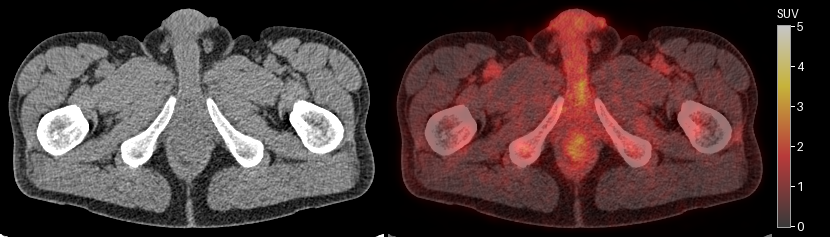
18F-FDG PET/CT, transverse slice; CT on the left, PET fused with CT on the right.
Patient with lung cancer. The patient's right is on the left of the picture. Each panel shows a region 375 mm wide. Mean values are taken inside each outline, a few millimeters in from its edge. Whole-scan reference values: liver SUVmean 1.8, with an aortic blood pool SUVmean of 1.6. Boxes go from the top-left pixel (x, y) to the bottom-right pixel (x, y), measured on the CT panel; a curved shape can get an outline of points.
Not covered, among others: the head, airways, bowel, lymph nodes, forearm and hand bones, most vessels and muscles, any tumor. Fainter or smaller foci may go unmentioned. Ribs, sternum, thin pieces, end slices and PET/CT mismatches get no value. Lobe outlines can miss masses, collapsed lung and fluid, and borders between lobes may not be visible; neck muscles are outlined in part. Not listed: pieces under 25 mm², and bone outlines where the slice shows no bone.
Pelvic level.
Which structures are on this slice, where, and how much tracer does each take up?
The left gluteus maximus is at (210, 154) to (354, 210), SUVmean 0.5. Right gluteus maximus, (30, 157) to (168, 209), SUVmean 0.5. The left iliopsoas is at (284, 80) to (305, 104), SUVmean 0.7. The right iliopsoas is at (73, 86) to (92, 107), SUVmean 0.9. Left inferior pubic (ischiopubic) ramus and ischium outline (209, 97) (238, 133) (261, 143) (263, 150) (257, 164) (244, 167) (230, 152) (210, 116) (207, 108): SUVmean 1.4. Right inferior pubic (ischiopubic) ramus and ischium outline (170, 97) (175, 99) (174, 107) (155, 139) (151, 155) (132, 167) (122, 158) (122, 143) (146, 131): SUVmean 1.5. Left femur (290, 101) to (344, 154): SUVmean 0.9. Right femur, (36, 105) to (88, 155), SUVmean 0.9.